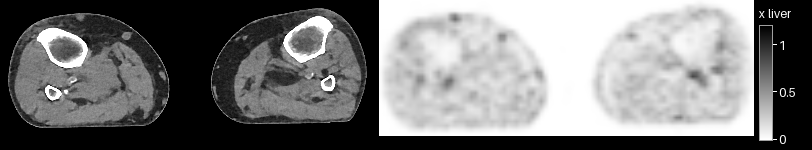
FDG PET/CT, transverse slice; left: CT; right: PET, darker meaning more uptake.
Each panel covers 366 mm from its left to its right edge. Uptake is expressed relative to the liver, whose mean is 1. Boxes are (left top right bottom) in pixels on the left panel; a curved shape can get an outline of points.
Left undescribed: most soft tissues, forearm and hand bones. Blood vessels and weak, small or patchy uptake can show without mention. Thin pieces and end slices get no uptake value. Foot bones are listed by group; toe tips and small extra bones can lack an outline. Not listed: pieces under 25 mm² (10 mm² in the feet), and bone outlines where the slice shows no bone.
Lower legs.
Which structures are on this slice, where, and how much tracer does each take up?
[{"structure": "left fibula", "location": "(322 76 334 90)"}, {"structure": "right fibula", "location": "(45 85 61 99)"}, {"structure": "left tibia", "location": "(283 16 331 63)", "uptake": "about 0.1 x liver"}, {"structure": "right tibia", "location": "(37 27 87 67)", "uptake": "about 0.1 x liver"}]